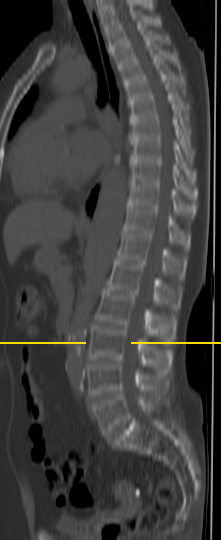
The yellow line on this side view shows where the following axial slice lies.
The slice is at L3.
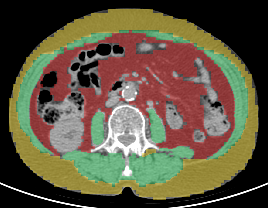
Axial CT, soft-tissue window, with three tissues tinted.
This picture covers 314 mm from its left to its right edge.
Tissue areas on this L3 slice:
Yellow: subcutaneous fat, 143 cm²
Green: skeletal muscle, 99 cm²
Red: visceral fat, 146 cm²